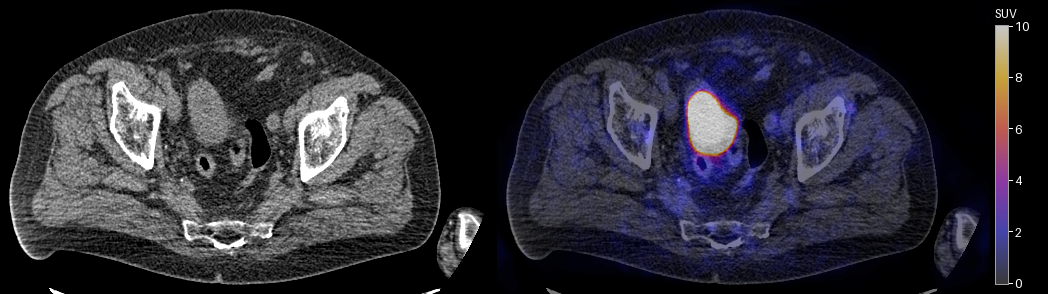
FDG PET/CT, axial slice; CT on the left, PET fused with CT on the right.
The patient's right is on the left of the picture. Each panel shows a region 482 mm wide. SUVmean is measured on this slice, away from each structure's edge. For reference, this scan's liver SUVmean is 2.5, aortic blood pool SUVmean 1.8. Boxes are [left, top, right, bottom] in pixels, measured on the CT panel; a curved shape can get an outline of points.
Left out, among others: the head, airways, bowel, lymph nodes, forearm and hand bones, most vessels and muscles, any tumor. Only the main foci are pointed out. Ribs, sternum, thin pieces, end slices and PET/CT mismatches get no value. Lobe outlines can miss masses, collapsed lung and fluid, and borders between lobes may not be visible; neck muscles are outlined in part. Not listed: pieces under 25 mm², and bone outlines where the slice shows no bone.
The slice passes through the pelvis.
The urinary bladder is at [187, 80, 230, 142], peak above SUV 10, the top of the scale. Left external iliac or femoral artery at [283, 106, 294, 129]. Right external iliac or femoral artery: [156, 70, 171, 89]. Left external iliac vein at [267, 112, 280, 129]. The right external iliac or femoral vein is at [167, 89, 180, 120], SUVmean 0.7, well below the liver. Left gluteus maximus [270, 203, 408, 253]: SUVmean 0.4. Right gluteus maximus [40, 178, 182, 249]: SUVmean 0.4. Left gluteus medius [313, 123, 408, 205]: SUVmean 0.5. Right gluteus medius [53, 101, 105, 185]: SUVmean 0.6. The left gluteus minimus is at outline 367,109 379,113 368,146 348,169 337,176 329,176 330,167 349,145 352,133, SUVmean 0.5. Right gluteus minimus outline 90,89 97,93 106,131 125,153 128,162 113,159 90,129 83,105: SUVmean 0.7. Left iliopsoas [298, 77, 373, 111]: SUVmean 0.8. The right iliopsoas is at [107, 61, 162, 105], SUVmean 0.3. The left ilium and acetabulum are at [299, 96, 349, 181], SUVmean 0.6. Right ilium and acetabulum [110, 82, 160, 168]: SUVmean 0.6. Sacrum, [182, 220, 272, 250], SUVmean 0.8.
Increased uptake in or close to the urinary bladder lies at [189, 90, 242, 158]; peak above SUV 10, the top of the scale.